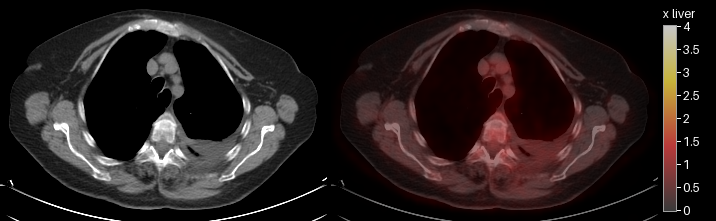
[18F]FDG PET/CT, transverse slice; left: CT; right: fused PET/CT.
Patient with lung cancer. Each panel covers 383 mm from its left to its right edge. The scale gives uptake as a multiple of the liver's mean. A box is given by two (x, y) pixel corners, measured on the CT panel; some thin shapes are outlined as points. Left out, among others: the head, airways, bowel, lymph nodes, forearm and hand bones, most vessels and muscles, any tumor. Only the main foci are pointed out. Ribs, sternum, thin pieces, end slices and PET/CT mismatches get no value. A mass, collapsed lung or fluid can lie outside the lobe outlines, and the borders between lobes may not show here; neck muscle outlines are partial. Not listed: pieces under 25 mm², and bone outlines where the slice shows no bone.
Chest.
Outlined structures:
- Right lower lobe: (103, 133)-(147, 158)
- Left upper lobe: (174, 41)-(242, 140); mean uptake 0.2 times the liver's
- Right upper lobe: (84, 31)-(165, 149); mean uptake 0.2 times the liver's
- Left deep back muscles: (163, 165)-(185, 185); mean uptake 0.5 times the liver's
- Right deep back muscles: (135, 162)-(155, 180); mean uptake 0.3 times the liver's
- Left scapula: outline (266, 125) (272, 125) (273, 129) (264, 134) (258, 150) (236, 169) (233, 177) (221, 179) (222, 175) (230, 173) (247, 155) (256, 149) (261, 140) (262, 128)
- Right scapula: outline (56, 123) (68, 125) (69, 140) (73, 148) (94, 167) (107, 173) (108, 179) (96, 177) (93, 174) (91, 167) (71, 149) (65, 133) (55, 128)
- Sternum: (155, 20)-(177, 35)
- Vertebrae (parts of three levels): (156, 113)-(175, 126) and (151, 126)-(174, 142) and (137, 146)-(182, 169); mean uptake 0.9 times the liver's
- Right ribs: (92, 27)-(128, 77) and (79, 103)-(84, 120) and (85, 133)-(94, 146) and (140, 139)-(150, 152) and (100, 157)-(119, 164)
- Left ribs: (205, 44)-(233, 81) and (243, 98)-(249, 112) and (242, 122)-(249, 136) and (226, 146)-(238, 159) and (176, 148)-(186, 159)